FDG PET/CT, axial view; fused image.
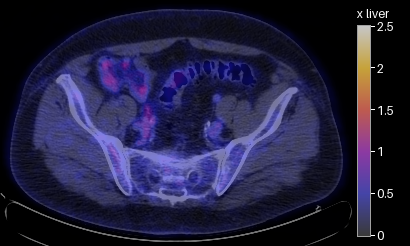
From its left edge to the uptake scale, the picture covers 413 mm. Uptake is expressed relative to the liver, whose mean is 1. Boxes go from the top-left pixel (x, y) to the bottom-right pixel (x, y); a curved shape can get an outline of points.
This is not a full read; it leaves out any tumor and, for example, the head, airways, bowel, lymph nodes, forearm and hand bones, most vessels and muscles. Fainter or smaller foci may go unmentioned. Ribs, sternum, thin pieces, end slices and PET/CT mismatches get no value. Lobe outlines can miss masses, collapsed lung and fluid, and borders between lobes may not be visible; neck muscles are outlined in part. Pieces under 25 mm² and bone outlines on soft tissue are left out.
Pelvic level.
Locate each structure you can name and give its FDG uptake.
Outlined structures:
- Left iliac artery: (213, 95) to (218, 100)
- Right iliac artery: (133, 123) to (139, 129)
- Left iliac vein: (208, 122) to (221, 136)
- Right iliac vein: (139, 122) to (148, 132)
- Right deep back muscles: (144, 196) to (165, 204)
- Left gluteus maximus: (220, 165) to (301, 208); mean uptake 0.2 times the liver's
- Right gluteus maximus: (45, 156) to (121, 204); mean uptake 0.3 times the liver's
- Left gluteus medius: (243, 104) to (315, 173); mean uptake 0.2 times the liver's
- Right gluteus medius: (35, 97) to (107, 172); mean uptake 0.3 times the liver's
- Left gluteus minimus: outline (294, 96) (303, 104) (287, 127) (272, 140) (258, 145) (277, 128) (289, 100); mean uptake 0.2 times the liver's
- Right gluteus minimus: outline (55, 89) (62, 93) (71, 115) (90, 139) (79, 135) (65, 124) (54, 96)
- Left iliopsoas: (215, 84) to (284, 137); mean uptake 0.2 times the liver's
- Right iliopsoas: (80, 84) to (136, 135); mean uptake 0.2 times the liver's
- Left ilium: outline (291, 87) (296, 88) (296, 91) (287, 102) (277, 127) (250, 148) (230, 184) (221, 194) (217, 194) (216, 178) (221, 171) (223, 150) (231, 141) (254, 131) (264, 121) (275, 101); mean uptake 0.4 times the liver's
- Right ilium: outline (62, 74) (69, 75) (79, 91) (89, 120) (120, 142) (131, 186) (129, 195) (122, 192) (117, 185) (99, 142) (71, 113) (68, 97) (56, 82); mean uptake 0.5 times the liver's
- Sacrum: (123, 148) to (223, 204); mean uptake 0.4 times the liver's